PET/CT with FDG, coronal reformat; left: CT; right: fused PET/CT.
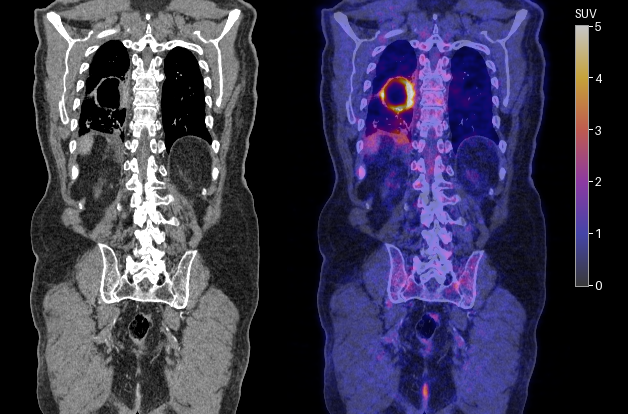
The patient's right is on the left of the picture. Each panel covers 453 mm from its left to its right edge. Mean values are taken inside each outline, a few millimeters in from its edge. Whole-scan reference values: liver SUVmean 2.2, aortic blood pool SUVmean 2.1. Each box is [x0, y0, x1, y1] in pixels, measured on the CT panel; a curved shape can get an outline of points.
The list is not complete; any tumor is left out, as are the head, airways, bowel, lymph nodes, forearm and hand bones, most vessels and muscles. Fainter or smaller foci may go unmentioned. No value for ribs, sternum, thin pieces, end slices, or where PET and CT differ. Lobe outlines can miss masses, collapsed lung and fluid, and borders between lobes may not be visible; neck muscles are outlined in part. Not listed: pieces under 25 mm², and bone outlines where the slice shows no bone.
The plane lies in the back part of the trunk.
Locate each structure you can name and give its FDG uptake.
Liver at [79, 136, 92, 153]. Lower lobe of the left lung, [161, 46, 210, 151], mean SUV 0.9, below the liver. Lower lobe of the right lung: [79, 101, 106, 133] and outline 127,57 127,67 125,71 122,71 123,73 118,75 109,73 101,76 89,91 86,92 85,90 83,92 86,89 88,77 95,72 109,72 and [116, 114, 124, 121]. Upper lobe of the right lung, [89, 40, 127, 71], mean SUV 0.9, below the liver. The left paraspinal muscles are at [161, 226, 183, 253] and [152, 14, 170, 40], mean SUV 0.9. Right paraspinal muscles, [114, 222, 134, 255] and [124, 14, 144, 38], mean SUV 1.0. Left gluteus maximus [167, 288, 236, 413]: mean SUV 0.8. Right gluteus maximus [45, 283, 110, 413]: mean SUV 0.7. The left gluteus medius is at [189, 258, 210, 299], mean SUV 0.7. Right gluteus medius, [74, 248, 101, 298], mean SUV 0.8. Left iliac bone, [171, 250, 195, 307], mean SUV 1.5. The right iliac bone is at [98, 243, 118, 302], mean SUV 1.4. Sacrum [114, 267, 173, 305]: mean SUV 1.3. The left scapula is at outline 233,9 238,9 239,13 229,29 217,42 221,73 221,95 218,105 216,103 219,95 218,51 211,41 204,43 194,33 199,31 199,35 206,41 215,39 221,34 229,13, mean SUV 0.8. The right scapula is at outline 50,11 55,12 58,15 61,22 61,25 64,28 64,30 66,31 67,34 72,39 83,39 88,35 89,36 85,40 76,40 72,44 67,52 67,57 66,58 67,71 64,76 64,92 63,93 63,105 68,120 66,123 64,123 61,118 61,114 59,110 59,101 61,99 62,93 64,90 64,81 63,80 66,68 65,55 68,48 68,43 67,40 59,33 47,17 47,14, mean SUV 0.8. Vertebrae (parts of 16 levels) [145, 14, 149, 18] and [147, 25, 150, 32] and [139, 34, 155, 43] and [131, 42, 144, 50] and [149, 42, 163, 51] and [135, 59, 155, 73] and [134, 76, 155, 88] and [133, 91, 157, 105] and [133, 106, 155, 121] and [133, 123, 155, 136] and [150, 139, 155, 151] and [131, 140, 137, 151] and [147, 155, 157, 176] and [130, 158, 137, 172] and [144, 173, 164, 199] and [126, 174, 141, 203] and outline 153,190 160,197 171,195 172,200 166,204 156,204 154,207 155,221 152,221 147,212 141,224 137,207 130,206 131,195 135,194 136,203 141,205 144,202 149,203 152,201 151,192 and [117, 205, 120, 208] and [156, 211, 177, 224] and [133, 216, 140, 224] and [139, 220, 160, 244] and [134, 230, 138, 238] and [160, 232, 164, 242] and outline 149,237 151,246 160,252 159,260 155,262 149,251 148,253 139,253 137,255 134,253 135,249 139,250 142,248 and [130, 254, 160, 270]: mean SUV 1.5. The right ribs are at [98, 29, 113, 36] and [123, 40, 131, 46] and [85, 46, 97, 55] and [132, 53, 137, 64] and [79, 63, 87, 73] and [132, 71, 135, 78] and [77, 80, 82, 90] and [73, 98, 78, 109] and [71, 119, 76, 130] and [130, 121, 132, 127] and [69, 140, 75, 152] and [125, 140, 130, 148] and [124, 160, 127, 169] and [72, 166, 77, 178] and [79, 203, 80, 208]. Left ribs at [164, 40, 201, 53] and [156, 56, 160, 65] and [199, 61, 207, 71] and [158, 74, 162, 79] and [204, 77, 209, 86] and [205, 96, 210, 105] and [206, 116, 211, 127] and [156, 121, 160, 128] and [212, 140, 218, 151] and [158, 141, 163, 151] and [158, 166, 165, 174] and [212, 168, 217, 178] and [202, 189, 205, 193].
An area of increased uptake lies in the chest, right of the midline, covering [101, 77, 127, 112]; peak above the display maximum of SUV 5. Focal uptake in the right lung field, in or next to the lower lobe of the right lung, at [92, 84, 99, 99]: peak above the display maximum of SUV 5.